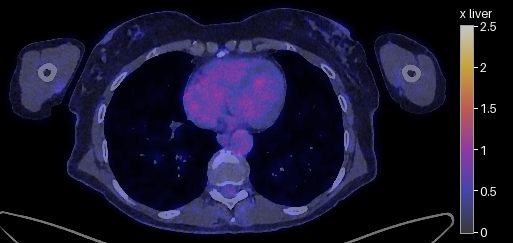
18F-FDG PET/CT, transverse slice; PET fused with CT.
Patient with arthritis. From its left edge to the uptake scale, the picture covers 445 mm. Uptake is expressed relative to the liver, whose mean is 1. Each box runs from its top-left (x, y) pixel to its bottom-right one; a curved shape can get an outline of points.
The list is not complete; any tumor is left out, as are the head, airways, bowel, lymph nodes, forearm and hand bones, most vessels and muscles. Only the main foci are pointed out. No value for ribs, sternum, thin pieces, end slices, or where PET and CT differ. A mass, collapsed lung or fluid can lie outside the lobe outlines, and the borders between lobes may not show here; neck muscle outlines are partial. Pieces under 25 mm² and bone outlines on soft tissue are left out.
Thoracic level.
Left lower lobe, (247, 78) to (344, 206), mean uptake 0.1 times the liver's. The right lower lobe is at (104, 109) to (220, 209), mean uptake 0.1 times the liver's. Right middle lobe (105, 52) to (194, 120): mean uptake 0.1 times the liver's. Left upper lobe, (274, 50) to (327, 94), mean uptake 0.1 times the liver's. Myocardium at outline (261, 60) (271, 60) (282, 68) (286, 98) (285, 106) (274, 123) (253, 127) (247, 122) (266, 119) (277, 109) (281, 95) (277, 71) (263, 66) (253, 73) (237, 97) (234, 112) (227, 100) (243, 74). Right atrium (181, 82) to (225, 127): mean uptake 0.8 times the liver's. Left ventricle (235, 67) to (280, 121): mean uptake 0.7 times the liver's. Right ventricle (201, 57) to (262, 101): mean uptake 0.7 times the liver's. Aorta, (230, 130) to (252, 152), mean uptake 0.7 times the liver's. Left deep back muscles (237, 202) to (280, 223): mean uptake 0.2 times the liver's. Right deep back muscles, (184, 204) to (226, 223), mean uptake 0.3 times the liver's. Left humerus, (402, 64) to (421, 82), mean uptake 0.1 times the liver's. The right humerus is at (38, 63) to (57, 80), mean uptake 0.1 times the liver's. Vertebrae (parts of two levels): (210, 150) to (246, 177) and (238, 189) to (246, 195) and (210, 190) to (220, 194) and (210, 193) to (247, 209). The right ribs are at (146, 48) to (157, 58) and (110, 73) to (125, 90) and (98, 105) to (105, 123) and (103, 140) to (108, 163) and (113, 181) to (129, 201) and (160, 210) to (180, 218). Left ribs: (286, 42) to (296, 49) and (321, 65) to (334, 78) and (338, 96) to (346, 112) and (344, 131) to (348, 149) and (329, 168) to (343, 192) and (283, 206) to (307, 214).